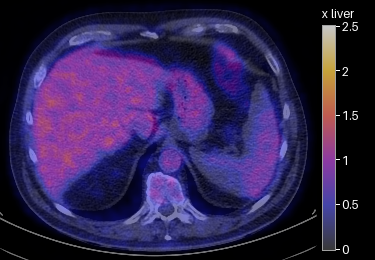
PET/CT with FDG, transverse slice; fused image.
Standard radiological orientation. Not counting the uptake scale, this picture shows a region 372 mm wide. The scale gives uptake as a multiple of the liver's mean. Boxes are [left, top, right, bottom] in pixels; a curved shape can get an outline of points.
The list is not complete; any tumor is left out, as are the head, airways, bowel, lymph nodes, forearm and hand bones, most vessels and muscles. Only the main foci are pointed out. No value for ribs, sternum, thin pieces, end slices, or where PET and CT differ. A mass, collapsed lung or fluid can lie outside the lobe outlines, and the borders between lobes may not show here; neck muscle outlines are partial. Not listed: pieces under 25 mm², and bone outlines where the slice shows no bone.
Level of the lung bases and upper abdomen.
Liver [32, 53, 173, 191]: here 1.0 times the whole liver's mean. The left lower lobe is at outline 188,173 194,182 197,194 202,199 216,208 228,209 228,212 210,213 198,209 193,204 189,192. Right lower lobe: outline 152,145 154,148 147,155 140,174 139,204 131,214 122,218 96,219 75,212 101,211 117,204 131,186 142,156. Spleen, [189, 83, 278, 196], mean uptake 0.6 times the liver's. Stomach, [168, 72, 214, 144], mean uptake 0.7 times the liver's. The aorta is at [157, 150, 179, 172], mean uptake 0.8 times the liver's. Inferior vena cava at [133, 124, 149, 136]. Left deep back muscles, [172, 221, 219, 238], mean uptake 0.3 times the liver's. Right deep back muscles, [117, 223, 162, 238], mean uptake 0.3 times the liver's. Vertebra, [141, 173, 192, 224], mean uptake 0.7 times the liver's. The right ribs are at [34, 69, 44, 87] and [27, 112, 31, 124] and [29, 149, 36, 162] and [125, 203, 147, 223] and [55, 204, 73, 217]. Left ribs: [266, 54, 279, 74] and [284, 105, 288, 119] and [280, 142, 286, 158] and [249, 195, 269, 213] and [184, 200, 205, 219].